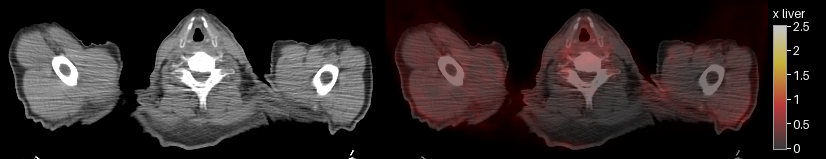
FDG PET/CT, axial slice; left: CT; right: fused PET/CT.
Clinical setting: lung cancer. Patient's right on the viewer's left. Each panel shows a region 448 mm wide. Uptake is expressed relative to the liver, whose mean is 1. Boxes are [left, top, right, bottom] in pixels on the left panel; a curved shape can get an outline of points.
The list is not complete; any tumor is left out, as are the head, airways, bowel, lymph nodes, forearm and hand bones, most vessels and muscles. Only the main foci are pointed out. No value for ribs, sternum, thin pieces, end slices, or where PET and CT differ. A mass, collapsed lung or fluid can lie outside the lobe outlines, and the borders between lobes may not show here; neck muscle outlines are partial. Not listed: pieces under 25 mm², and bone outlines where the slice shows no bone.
Lower neck.
Left deep back muscles (part), [208, 93, 224, 114], mean uptake 0.0 times the liver's. The right deep back muscles (part) are at [173, 92, 194, 114], mean uptake 0.1 times the liver's. Left humerus, [314, 64, 338, 94], mean uptake 0.1 times the liver's. Right humerus [52, 55, 76, 84]: mean uptake 0.2 times the liver's. Cervical vertebrae (parts of two levels) [182, 52, 221, 70] and outline 211,66 216,70 230,69 233,73 224,75 207,91 203,104 201,97 175,71 187,71 194,80 202,83 210,76 212,71 207,70: mean uptake 0.4 times the liver's.